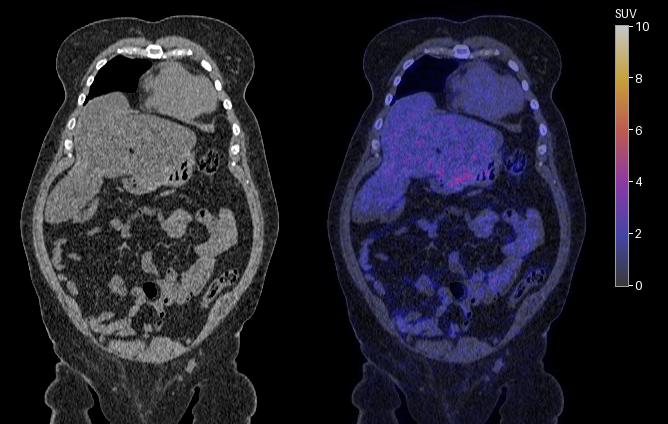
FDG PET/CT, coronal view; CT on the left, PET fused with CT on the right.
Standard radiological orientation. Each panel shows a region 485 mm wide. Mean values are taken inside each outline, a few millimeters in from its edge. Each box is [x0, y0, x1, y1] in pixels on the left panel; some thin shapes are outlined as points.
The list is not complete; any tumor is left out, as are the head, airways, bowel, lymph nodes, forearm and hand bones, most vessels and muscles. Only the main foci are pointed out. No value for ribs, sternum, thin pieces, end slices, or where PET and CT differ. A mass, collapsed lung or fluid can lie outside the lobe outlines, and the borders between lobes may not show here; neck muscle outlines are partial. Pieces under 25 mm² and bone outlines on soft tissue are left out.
The plane lies in the front part of the trunk.
The liver is at [45, 92, 195, 222], SUVmean 2.0. The right middle lobe is at [88, 64, 147, 98], SUVmean 0.5. Right upper lobe at [110, 56, 150, 67]. Stomach outline 187,152 193,152 194,164 192,172 182,185 178,187 160,185 153,190 141,192 140,194 130,192 124,187 124,178 129,178 130,176 135,176 136,178 158,178 163,176: SUVmean 2.0; in or next to it: peak SUV 4.5 in this picture. The myocardium is at [187, 77, 215, 112], SUVmean 1.2. Left ventricle at [198, 88, 209, 108]. Right ventricle [147, 62, 195, 117]: SUVmean 1.4. Sternum at [145, 45, 162, 57]. Right ribs at [96, 60, 106, 68] and [87, 77, 92, 85] and [79, 94, 84, 104] and [68, 118, 74, 128] and [65, 141, 68, 147]. The left ribs are at [201, 60, 210, 70] and [215, 81, 219, 89] and [223, 99, 231, 108] and [232, 124, 238, 134] and [232, 146, 238, 153].